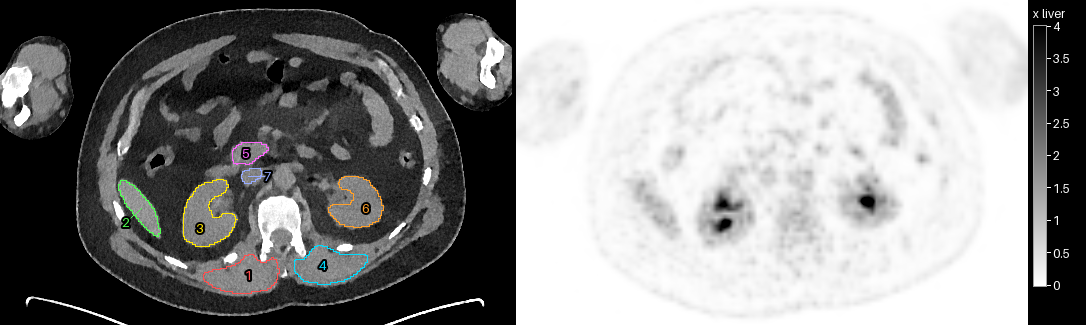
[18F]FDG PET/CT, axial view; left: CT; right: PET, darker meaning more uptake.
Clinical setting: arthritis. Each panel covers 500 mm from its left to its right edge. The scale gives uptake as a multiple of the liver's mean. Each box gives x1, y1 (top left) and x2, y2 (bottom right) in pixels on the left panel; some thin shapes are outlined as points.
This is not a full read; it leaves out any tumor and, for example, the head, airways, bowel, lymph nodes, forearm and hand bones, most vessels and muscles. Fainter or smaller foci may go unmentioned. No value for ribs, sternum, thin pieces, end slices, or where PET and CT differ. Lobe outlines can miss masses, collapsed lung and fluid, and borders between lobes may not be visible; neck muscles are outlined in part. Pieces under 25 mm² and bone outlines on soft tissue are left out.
Abdomen.
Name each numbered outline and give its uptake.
1: right deep back muscles, mean uptake 0.2 times the liver's
2: liver, here 1.0 times the whole liver's mean
3: right kidney, mean uptake 1.6 times the liver's
4: left deep back muscles, mean uptake 0.2 times the liver's
5: pancreas, mean uptake 0.5 times the liver's
6: left kidney, mean uptake 1.4 times the liver's
7: inferior vena cava, mean uptake 0.7 times the liver's
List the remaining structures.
Aorta: x1=275 y1=168 x2=295 y2=187; mean uptake 0.7 times the liver's
Right psoas: x1=251 y1=223 x2=256 y2=238
Left humerus: x1=480 y1=36 x2=504 y2=87; mean uptake 0.2 times the liver's
Right humerus: x1=1 y1=65 x2=31 y2=126; mean uptake 0.2 times the liver's
Vertebra: x1=259 y1=196 x2=306 y2=259; mean uptake 0.8 times the liver's
Right ribs: x1=118 y1=142 x2=126 y2=154 and x1=114 y1=200 x2=123 y2=221 and x1=223 y1=254 x2=236 y2=262 and x1=164 y1=255 x2=185 y2=268
Left ribs: x1=411 y1=115 x2=422 y2=130 and x1=423 y1=168 x2=430 y2=184 and x1=389 y1=223 x2=405 y2=238 and x1=337 y1=244 x2=353 y2=250
On PET there is increased uptake at x1=342 y1=193 x2=359 y2=213, in or next to the left kidney (peak over 4 x liver, where the scale ends). Increased uptake in or close to the right kidney lies at x1=197 y1=217 x2=216 y2=232 and x1=198 y1=193 x2=225 y2=211; highest among them: peak over 4 x liver, where the scale ends.